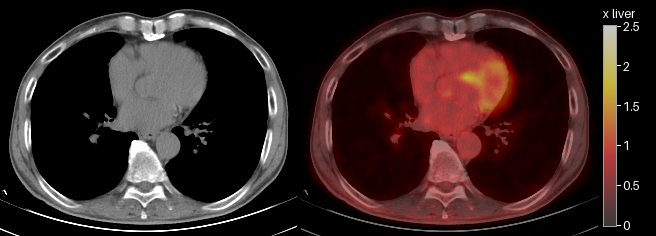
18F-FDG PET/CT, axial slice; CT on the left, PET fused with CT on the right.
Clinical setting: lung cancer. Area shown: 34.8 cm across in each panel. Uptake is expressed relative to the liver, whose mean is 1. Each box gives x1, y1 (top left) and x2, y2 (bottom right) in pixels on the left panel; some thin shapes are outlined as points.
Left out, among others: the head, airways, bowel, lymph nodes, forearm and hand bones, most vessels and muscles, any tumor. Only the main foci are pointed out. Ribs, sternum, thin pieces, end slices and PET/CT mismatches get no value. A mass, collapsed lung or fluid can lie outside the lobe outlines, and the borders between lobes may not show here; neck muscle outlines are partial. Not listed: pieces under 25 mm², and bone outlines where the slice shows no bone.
Chest.
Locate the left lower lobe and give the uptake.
At x1=165 y1=94 x2=267 y2=201; mean uptake 0.2 times the liver's.
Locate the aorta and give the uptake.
At x1=156 y1=132 x2=180 y2=158 and x1=138 y1=84 x2=145 y2=93; mean uptake 0.7 times the liver's.
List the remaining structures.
Left atrium: x1=119 y1=98 x2=175 y2=131; mean uptake 0.8 times the liver's
Right middle lobe: x1=39 y1=32 x2=122 y2=103; mean uptake 0.2 times the liver's
Myocardium: outline 196,59 208,71 208,87 194,108 181,110 179,106 195,94 199,85 198,76 191,72 173,83 158,79 158,76 181,63; mean uptake 1.3 times the liver's
Left upper lobe: x1=176 y1=29 x2=266 y2=115; mean uptake 0.2 times the liver's
Vertebrae (parts of two levels): x1=128 y1=148 x2=162 y2=182 and x1=124 y1=188 x2=165 y2=205 and x1=141 y1=213 x2=145 y2=218; mean uptake 0.5 times the liver's
Right ribs: x1=42 y1=45 x2=63 y2=62 and x1=25 y1=78 x2=35 y2=101 and x1=25 y1=121 x2=30 y2=149 and outline 41,178 59,194 79,205 68,207 53,198 40,184
Left deep back muscles: x1=148 y1=201 x2=190 y2=218; mean uptake 0.3 times the liver's
Right lower lobe: x1=31 y1=82 x2=136 y2=199; mean uptake 0.2 times the liver's
Left ribs: x1=255 y1=52 x2=269 y2=69 and x1=268 y1=90 x2=276 y2=115 and x1=260 y1=132 x2=271 y2=163 and x1=162 y1=174 x2=171 y2=191 and outline 242,188 246,189 245,192 231,204 220,209 203,208 206,205 229,197
Right deep back muscles: x1=99 y1=201 x2=139 y2=218; mean uptake 0.4 times the liver's
Right ventricle: x1=133 y1=42 x2=196 y2=76; mean uptake 0.7 times the liver's
Right atrium: x1=106 y1=51 x2=136 y2=103; mean uptake 0.8 times the liver's
Sternum: x1=145 y1=23 x2=163 y2=39
Left ventricle: x1=153 y1=73 x2=198 y2=106; mean uptake 0.8 times the liver's